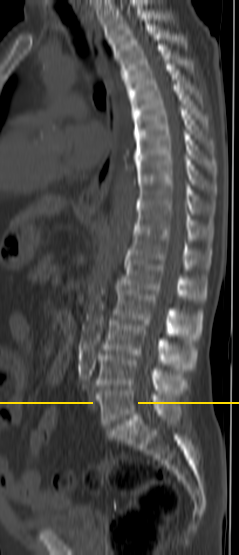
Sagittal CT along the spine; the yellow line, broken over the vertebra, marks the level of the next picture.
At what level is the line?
The slice is at L5.
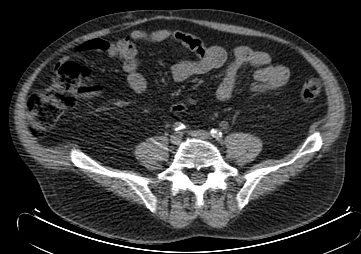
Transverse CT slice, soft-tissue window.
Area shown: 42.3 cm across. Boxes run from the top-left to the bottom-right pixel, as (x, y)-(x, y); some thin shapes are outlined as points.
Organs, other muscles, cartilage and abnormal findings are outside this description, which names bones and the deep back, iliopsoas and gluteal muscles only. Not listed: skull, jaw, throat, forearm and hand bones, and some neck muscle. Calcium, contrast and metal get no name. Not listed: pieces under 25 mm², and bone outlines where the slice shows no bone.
L5 vertebra at outline (188, 140) (211, 144) (222, 160) (236, 170) (234, 175) (218, 178) (216, 185) (207, 187) (201, 195) (200, 204) (190, 188) (176, 186) (176, 180) (161, 179) (158, 176) (170, 167) (181, 145). Left ilium at outline (315, 133) (319, 134) (321, 140) (318, 149) (264, 175) (250, 192) (246, 203) (239, 207) (237, 194) (245, 184) (248, 174) (290, 161). The right ilium is at outline (73, 150) (80, 151) (109, 171) (144, 179) (155, 198) (154, 211) (147, 207) (125, 181) (77, 166) (71, 159). Left deep back muscles at (205, 195)-(235, 225). The right deep back muscles are at (159, 191)-(194, 225). The left gluteus medius is at outline (304, 155) (310, 155) (311, 160) (301, 174) (264, 196) (252, 196) (264, 177) (290, 166). The right gluteus medius is at outline (90, 174) (124, 182) (136, 193) (140, 202) (133, 203) (93, 183) (87, 177). Left psoas: (224, 133)-(259, 161). Left iliacus: (253, 163)-(264, 168). The right psoas is at (136, 137)-(168, 167).